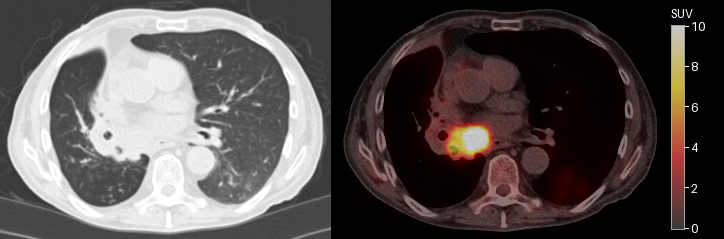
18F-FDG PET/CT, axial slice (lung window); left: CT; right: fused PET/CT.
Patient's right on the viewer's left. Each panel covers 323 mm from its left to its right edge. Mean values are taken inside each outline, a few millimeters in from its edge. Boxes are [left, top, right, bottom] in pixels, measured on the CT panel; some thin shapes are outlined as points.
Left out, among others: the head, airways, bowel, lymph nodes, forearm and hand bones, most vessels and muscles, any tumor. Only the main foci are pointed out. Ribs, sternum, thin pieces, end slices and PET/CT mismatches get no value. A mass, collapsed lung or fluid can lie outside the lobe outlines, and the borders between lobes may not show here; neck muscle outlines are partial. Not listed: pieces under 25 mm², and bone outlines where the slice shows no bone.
The slice passes through the chest.
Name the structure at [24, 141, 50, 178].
Right scapula.
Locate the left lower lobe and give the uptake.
At [197, 126, 285, 203]; SUVmean 0.4.
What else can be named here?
Main pulmonary artery: [148, 57, 182, 90]; SUVmean 0.8
Left upper lobe: [131, 29, 288, 135]; SUVmean 0.2
Right middle lobe: [49, 93, 95, 142]; SUVmean 0.2
Sternum: [156, 19, 185, 29]
Left atrium: [142, 109, 170, 132]
Left ribs: [249, 34, 270, 48] and [285, 69, 293, 84] and [289, 102, 296, 118] and [283, 136, 291, 158] and [235, 186, 268, 212] and [197, 199, 204, 205]
Left scapula: [286, 147, 305, 177]
Aorta: [120, 68, 153, 102] and [186, 146, 214, 175]; SUVmean 0.8
Vertebrae (parts of two levels): [137, 154, 199, 213] and [166, 211, 171, 227]; SUVmean 1.4
Left deep back muscles: [174, 206, 211, 222]; SUVmean 0.7
Right ribs: [57, 42, 76, 65] and [40, 93, 48, 113] and [42, 129, 50, 152] and [49, 163, 61, 185] and [71, 197, 102, 216]
Right deep back muscles: [128, 206, 164, 224]; SUVmean 0.7
Right lower lobe: [51, 133, 148, 207]; SUVmean 0.2
There is a focus of increased uptake in the chest, right of the midline, next to the right lower lobe and the left atrium (peak above SUV 10, the top of the scale), at [109, 124, 157, 158].